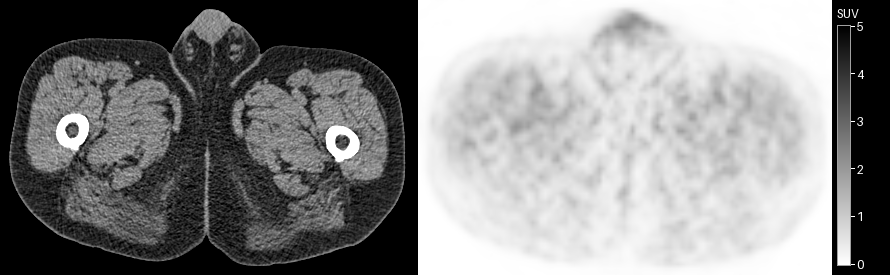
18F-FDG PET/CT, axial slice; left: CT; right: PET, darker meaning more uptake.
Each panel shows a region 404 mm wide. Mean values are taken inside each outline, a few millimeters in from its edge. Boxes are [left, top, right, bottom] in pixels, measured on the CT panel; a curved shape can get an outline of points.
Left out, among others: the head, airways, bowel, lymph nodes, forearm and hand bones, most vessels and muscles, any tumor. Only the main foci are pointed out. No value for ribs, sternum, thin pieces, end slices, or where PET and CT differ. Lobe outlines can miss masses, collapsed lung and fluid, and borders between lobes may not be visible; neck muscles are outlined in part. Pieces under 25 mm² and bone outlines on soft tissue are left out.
Upper thighs.
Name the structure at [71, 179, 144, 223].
Right gluteus maximus, SUVmean 0.7.
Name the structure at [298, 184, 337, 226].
Left gluteus maximus, SUVmean 0.7.
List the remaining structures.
Right femur: [56, 113, 88, 149]; SUVmean 1.0
Left femur: [325, 125, 359, 161]; SUVmean 0.9